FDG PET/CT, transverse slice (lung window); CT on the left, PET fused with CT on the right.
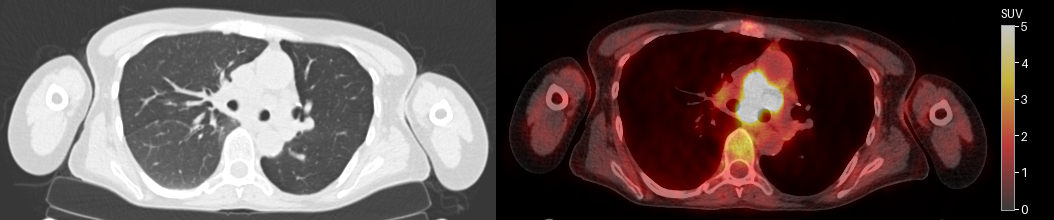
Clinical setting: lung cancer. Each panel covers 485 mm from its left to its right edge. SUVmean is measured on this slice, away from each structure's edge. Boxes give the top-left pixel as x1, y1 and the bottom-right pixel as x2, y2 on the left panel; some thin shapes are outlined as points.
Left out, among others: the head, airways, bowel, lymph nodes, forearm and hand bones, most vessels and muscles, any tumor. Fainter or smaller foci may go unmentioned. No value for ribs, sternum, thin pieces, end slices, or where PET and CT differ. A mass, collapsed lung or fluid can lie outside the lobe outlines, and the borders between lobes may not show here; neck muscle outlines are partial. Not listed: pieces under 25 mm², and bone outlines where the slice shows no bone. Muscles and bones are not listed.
Chest.
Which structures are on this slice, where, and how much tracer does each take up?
On this slice:
Left lower lobe: x1=260 y1=147 x2=342 y2=194; SUVmean 0.4
Right lower lobe: x1=125 y1=109 x2=239 y2=188; SUVmean 0.8
Left upper lobe: x1=280 y1=40 x2=373 y2=170; SUVmean 0.4
Right upper lobe: x1=118 y1=32 x2=267 y2=136; SUVmean 0.5
Aorta: x1=257 y1=50 x2=291 y2=89 and x1=255 y1=129 x2=282 y2=156; SUVmean 1.6
Pulmonary artery: x1=275 y1=101 x2=290 y2=133
There is a focus of increased uptake in the chest, left of the midline, next to the aorta and the pulmonary artery (peak above SUV 5, the top of the scale), at x1=236 y1=71 x2=282 y2=125.